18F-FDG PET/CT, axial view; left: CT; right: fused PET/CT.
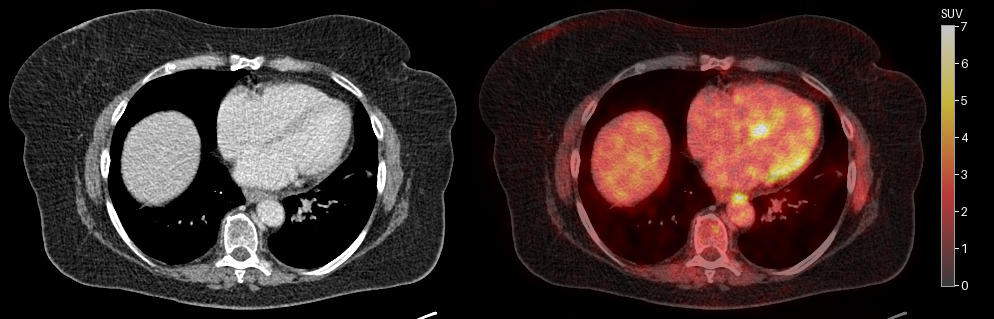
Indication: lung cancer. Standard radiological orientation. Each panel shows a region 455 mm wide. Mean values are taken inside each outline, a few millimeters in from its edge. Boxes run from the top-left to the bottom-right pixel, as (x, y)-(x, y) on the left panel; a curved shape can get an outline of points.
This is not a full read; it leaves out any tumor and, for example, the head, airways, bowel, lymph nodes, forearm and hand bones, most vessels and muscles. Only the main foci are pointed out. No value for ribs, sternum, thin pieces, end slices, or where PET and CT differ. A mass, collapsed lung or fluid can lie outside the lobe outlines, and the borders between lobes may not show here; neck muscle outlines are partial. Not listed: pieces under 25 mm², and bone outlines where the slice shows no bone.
Level of the lung bases and upper abdomen.
Outlined structures:
- Liver: (123, 112)-(199, 203); mean SUV 3.1
- Lower lobe of the left lung: (268, 186)-(375, 266); mean SUV 0.8, well below the liver
- Lower lobe of the right lung: (109, 129)-(244, 263); mean SUV 0.7, well below the liver
- Middle lobe of the right lung: (117, 69)-(247, 148); mean SUV 0.4, well below the liver
- Upper lobe of the left lung: (320, 103)-(378, 194); mean SUV 0.8, well below the liver
- Heart muscle: outline (326, 97) (341, 101) (350, 110) (350, 137) (338, 162) (327, 174) (302, 179) (297, 172) (318, 166) (336, 148) (345, 123) (342, 110) (333, 105) (320, 106) (276, 140) (272, 139) (272, 130) (302, 104); mean SUV 4.3, above the liver
- Left atrium: (235, 144)-(294, 186); mean SUV 2.7, similar to the liver
- Right atrium: (215, 93)-(270, 160); mean SUV 2.5, below the liver
- Left ventricle: (275, 106)-(344, 172); mean SUV 3.2, similar to the liver
- Right ventricle: (245, 81)-(325, 131); mean SUV 2.5, below the liver
- Aorta: (255, 198)-(284, 226); mean SUV 2.9 away from the focus, similar to the liver
- Left paraspinal muscles: (245, 270)-(287, 286); mean SUV 1.2
- Right paraspinal muscles: (192, 267)-(234, 285); mean SUV 1.6
- Sternum: (232, 57)-(261, 69)
- Vertebrae (parts of two levels): (215, 215)-(271, 274) and (235, 270)-(244, 277); mean SUV 2.5
- Right ribs: (143, 64)-(173, 82) and (112, 101)-(125, 123) and (102, 150)-(110, 177) and outline (108, 203) (113, 207) (117, 220) (137, 253) (153, 265) (138, 256) (125, 242) (122, 235) (118, 233) (109, 214)
- Left ribs: (332, 75)-(361, 96) and (371, 117)-(382, 139) and (377, 163)-(384, 192) and outline (363, 232) (364, 236) (358, 246) (335, 268) (327, 273) (306, 274) (306, 272) (321, 269) (338, 258)
A focus of increased uptake lies at the edge of the aorta, at (263, 196)-(275, 201); SUV up to 6.9 here.